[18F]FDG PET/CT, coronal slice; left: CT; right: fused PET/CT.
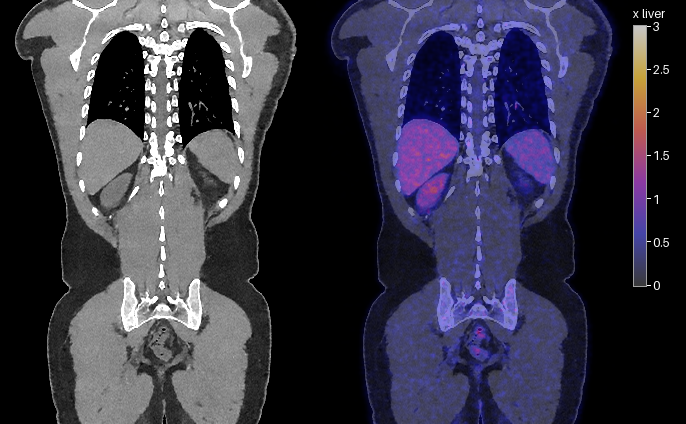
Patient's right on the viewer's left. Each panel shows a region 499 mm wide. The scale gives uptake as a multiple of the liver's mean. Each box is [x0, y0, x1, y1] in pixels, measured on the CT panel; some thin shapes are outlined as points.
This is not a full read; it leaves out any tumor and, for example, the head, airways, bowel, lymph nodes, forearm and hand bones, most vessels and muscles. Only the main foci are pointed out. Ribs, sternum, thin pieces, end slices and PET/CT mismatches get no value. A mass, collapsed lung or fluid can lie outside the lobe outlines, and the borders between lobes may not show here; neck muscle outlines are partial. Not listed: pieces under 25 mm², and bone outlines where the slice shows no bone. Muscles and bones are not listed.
The plane lies in the back part of the trunk.
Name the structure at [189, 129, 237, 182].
Spleen, mean uptake 0.8 times the liver's.
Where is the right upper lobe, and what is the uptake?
At [98, 31, 140, 63]; mean uptake 0.2 times the liver's.
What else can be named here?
Left upper lobe: [188, 28, 224, 64]; mean uptake 0.4 times the liver's
Right lower lobe: [87, 51, 144, 139]; mean uptake 0.3 times the liver's
Right kidney: [100, 173, 130, 205]; mean uptake 1.1 times the liver's
Liver: [81, 119, 141, 193]; here 1.0 times the whole liver's mean
Left lower lobe: [178, 40, 234, 144]; mean uptake 0.4 times the liver's